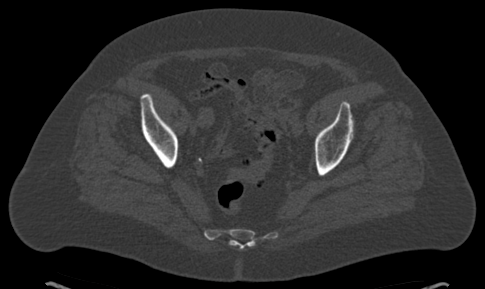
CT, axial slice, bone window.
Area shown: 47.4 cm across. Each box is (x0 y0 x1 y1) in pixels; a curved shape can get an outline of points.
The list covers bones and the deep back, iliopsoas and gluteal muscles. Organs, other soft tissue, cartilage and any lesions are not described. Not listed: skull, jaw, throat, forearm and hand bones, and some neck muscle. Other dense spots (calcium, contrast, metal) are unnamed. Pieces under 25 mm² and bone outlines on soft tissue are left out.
The slice passes through the pelvis.
Left hip bone: (315 103 352 175). Right hip bone: (141 95 177 168). Sacrum at (204 229 257 248) and (260 232 277 239). The left gluteus maximus is at (284 181 411 243). The right gluteus maximus is at (78 170 203 248). Left gluteus medius at (335 118 419 185). Right gluteus medius: (78 109 158 180). Left gluteus minimus: (344 112 379 166). Right gluteus minimus: (113 100 154 159). The left iliopsoas is at (306 84 374 132). The right iliopsoas is at (127 81 186 131).